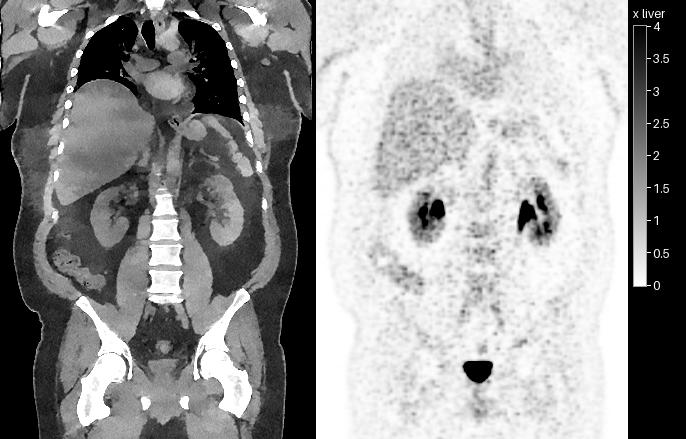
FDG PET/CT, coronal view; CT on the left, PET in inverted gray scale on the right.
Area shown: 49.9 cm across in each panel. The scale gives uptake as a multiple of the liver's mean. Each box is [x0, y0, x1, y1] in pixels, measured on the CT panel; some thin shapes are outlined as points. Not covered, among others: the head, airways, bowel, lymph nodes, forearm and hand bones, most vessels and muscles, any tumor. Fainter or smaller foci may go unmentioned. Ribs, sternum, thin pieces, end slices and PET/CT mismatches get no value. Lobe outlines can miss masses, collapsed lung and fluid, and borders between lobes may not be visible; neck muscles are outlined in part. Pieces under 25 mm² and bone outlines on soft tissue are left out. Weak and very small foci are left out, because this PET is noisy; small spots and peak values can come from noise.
The plane lies in the middle of the trunk.
| Structure | Location | Uptake |
|---|---|---|
| left adrenal gland | [189, 153, 193, 165] | - |
| right adrenal gland | [135, 159, 144, 165] | - |
| urinary bladder | [147, 359, 176, 373] | peak above 4 times the liver's mean, the top of the scale |
| left kidney | [208, 174, 243, 244] | mean uptake 2.3 times the liver's |
| right kidney | [90, 186, 127, 247] and [133, 191, 137, 194] | mean uptake 2.2 times the liver's |
| liver | [56, 79, 148, 204] | mean uptake on this slice 1.0 times the whole liver's mean |
| left lower lobe | [193, 84, 242, 122] | mean uptake 0.3 times the liver's |
| right lower lobe | [123, 83, 134, 92] | - |
| right middle lobe | [77, 60, 130, 84] | mean uptake 0.4 times the liver's |
| left upper lobe | [179, 16, 235, 89] | mean uptake 0.4 times the liver's |
| right upper lobe | [80, 16, 137, 63] | mean uptake 0.3 times the liver's |
| pancreas | [210, 161, 219, 168] | - |
| spleen | [232, 151, 251, 175] and outline 208,115 214,116 223,126 228,135 222,134 220,130 208,123 205,118 and [232, 144, 235, 149] | mean uptake 0.9 times the liver's |
| stomach | [179, 119, 206, 140] | mean uptake 1.1 times the liver's; within 1 cm of its outline or inside it: peak uptake 2.3 times the liver's mean |
| left atrium | [144, 70, 182, 99] | mean uptake 1.1 times the liver's |
| aorta | [166, 140, 179, 185] and [159, 33, 178, 48] | mean uptake 1.2 times the liver's |
| left iliac vein | [173, 303, 187, 328] | mean uptake 1.4 times the liver's |
| right iliac vein | [143, 303, 151, 317] | - |
| inferior vena cava | outline 147,113 153,115 153,127 146,140 146,144 148,145 148,158 145,164 142,160 140,149 149,134 149,119 147,118 | - |
| portal and splenic vein | [208, 155, 217, 160] | - |
| pulmonary artery | [135, 58, 156, 69] and [169, 50, 184, 64] | mean uptake 1.0 times the liver's |
| left gluteus medius | [237, 303, 258, 363] | mean uptake 0.3 times the liver's |
| right gluteus medius | [58, 318, 85, 377] | mean uptake 0.3 times the liver's |
| left gluteus minimus | [226, 314, 243, 364] | mean uptake 0.3 times the liver's |
| right gluteus minimus | [80, 311, 98, 365] | mean uptake 0.3 times the liver's |
| left iliopsoas | outline 181,209 184,210 189,218 193,238 206,261 209,273 208,302 212,303 218,295 227,295 232,291 235,293 234,300 229,308 204,332 199,332 195,328 185,305 185,295 183,294 183,270 185,269 182,255 183,238 179,227 | mean uptake 0.3 times the liver's |
| right iliopsoas | outline 144,213 146,213 149,220 150,232 146,239 149,257 146,264 147,280 143,289 143,302 131,332 126,339 121,339 99,317 90,301 93,300 102,305 117,305 117,284 122,261 136,240 136,228 | mean uptake 0.3 times the liver's |
| left ilium and acetabulum | outline 239,289 244,289 249,298 234,311 225,328 223,343 228,349 224,353 216,352 215,350 208,353 197,368 198,371 204,371 207,377 205,378 200,374 198,378 194,378 194,356 196,355 200,338 222,318 225,311 233,303 | mean uptake 0.5 times the liver's |
| left inferior pubic (ischiopubic) ramus | [179, 394, 187, 408] | - |
| right ilium and acetabulum | outline 80,296 85,296 98,318 127,346 131,359 131,375 129,378 127,377 128,369 124,367 120,359 114,355 98,354 101,347 101,338 91,316 76,303 | mean uptake 0.6 times the liver's |
| right inferior pubic (ischiopubic) ramus | [141, 395, 148, 408] | - |
| left femur | [200, 349, 251, 417] | mean uptake 0.3 times the liver's |
| right femur | [77, 353, 125, 425] | mean uptake 0.4 times the liver's |
| right humerus | [32, 6, 34, 10] | - |
| left scapula | [239, 4, 265, 25] | mean uptake 0.4 times the liver's |
| right scapula | [38, 4, 66, 25] | mean uptake 0.4 times the liver's |
| vertebrae (parts of six levels) | [146, 0, 163, 7] and [154, 194, 174, 213] and [151, 219, 179, 239] and [149, 244, 181, 264] and [149, 270, 181, 292] and [149, 296, 176, 302] | mean uptake 1.1 times the liver's |
| right ribs | [105, 15, 117, 24] and [85, 31, 93, 38] and [76, 50, 81, 57] and [71, 69, 76, 75] and [66, 85, 72, 92] and [65, 100, 70, 108] and [63, 119, 67, 127] and [58, 141, 62, 153] and [54, 171, 57, 180] and [52, 209, 57, 219] | - |
| left ribs | [183, 10, 198, 18] and [212, 24, 219, 29] and [226, 43, 231, 49] and [230, 60, 236, 68] and [236, 79, 242, 85] and [239, 96, 245, 103] and [243, 111, 248, 120] and [247, 133, 251, 145] and [257, 161, 260, 170] and [261, 199, 266, 209] | - |
On PET there is increased uptake at [146, 361, 176, 383], in or next to the urinary bladder (peak above 4 times the liver's mean, the top of the scale). Increased uptake in or close to the left kidney lies at [201, 188, 235, 244]; peak above 4 times the liver's mean, the top of the scale. On PET there is increased uptake at [94, 193, 128, 238] and [112, 235, 114, 237], in or next to the right kidney (brightest of these: peak above 4 times the liver's mean, the top of the scale). The bladder's area of uptake on PET is larger than its outline on the CT.